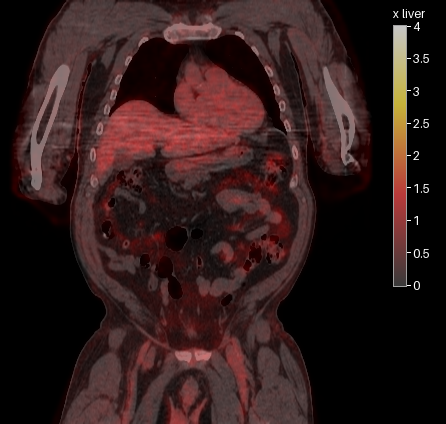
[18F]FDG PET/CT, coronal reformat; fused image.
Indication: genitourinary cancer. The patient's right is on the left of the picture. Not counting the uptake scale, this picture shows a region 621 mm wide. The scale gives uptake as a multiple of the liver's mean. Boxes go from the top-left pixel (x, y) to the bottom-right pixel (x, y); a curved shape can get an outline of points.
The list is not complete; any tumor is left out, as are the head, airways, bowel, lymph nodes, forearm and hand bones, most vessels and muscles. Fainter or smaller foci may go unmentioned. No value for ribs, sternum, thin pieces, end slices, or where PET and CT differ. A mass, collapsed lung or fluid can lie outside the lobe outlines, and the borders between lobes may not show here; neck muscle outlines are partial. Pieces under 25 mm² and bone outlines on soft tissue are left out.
The plane lies in the front part of the trunk.
On this slice:
- Urinary bladder: (188, 328) to (195, 337)
- Gallbladder: (113, 154) to (133, 170); mean uptake 0.5 times the liver's
- Liver: (96, 101) to (238, 185); here 0.9 times the whole liver's mean
- Right middle lobe: (110, 79) to (174, 112); mean uptake 0.2 times the liver's
- Left upper lobe: outline (226, 36) (234, 36) (241, 39) (257, 58) (272, 88) (273, 100) (278, 105) (278, 119) (284, 130) (274, 127) (273, 120) (267, 112) (262, 99) (247, 83) (238, 80) (210, 59) (209, 54) (206, 52) (207, 43); mean uptake 0.2 times the liver's
- Right upper lobe: (123, 39) to (186, 82); mean uptake 0.2 times the liver's
- Pancreas: (183, 171) to (208, 187); mean uptake 0.3 times the liver's
- Stomach: (166, 146) to (252, 179); mean uptake 0.5 times the liver's
- Myocardium: (212, 84) to (264, 132); mean uptake 0.8 times the liver's
- Right atrium: (173, 81) to (199, 123); mean uptake 0.8 times the liver's
- Left ventricle: (226, 90) to (258, 125); mean uptake 0.9 times the liver's
- Right ventricle: (197, 77) to (232, 128); mean uptake 0.8 times the liver's
- Aorta: (185, 64) to (201, 91)
- Left external iliac or femoral artery: (232, 336) to (243, 359)
- Right femoral artery: (138, 341) to (148, 359)
- Left femoral vein: (226, 343) to (236, 363); mean uptake 0.7 times the liver's
- Right femoral vein: (146, 349) to (154, 361)
- Portal and splenic vein: (158, 143) to (163, 145)
- Pulmonary artery: (205, 68) to (225, 78); mean uptake 0.8 times the liver's
- Left iliopsoas: (255, 326) to (265, 335)
- Left pubic bone near the pubic tubercle: (195, 351) to (210, 359); mean uptake 0.8 times the liver's
- Right pubic bone near the pubic tubercle: (175, 351) to (190, 361); mean uptake 0.7 times the liver's
- Left humerus: outline (324, 68) (327, 69) (331, 82) (339, 95) (346, 101) (354, 120) (354, 134) (348, 150) (352, 160) (346, 164) (344, 164) (341, 157) (341, 133) (332, 101) (326, 89); mean uptake 0.3 times the liver's
- Right humerus: outline (62, 64) (66, 64) (68, 68) (67, 82) (43, 144) (40, 156) (40, 185) (38, 188) (34, 188) (32, 187) (31, 158) (32, 128) (44, 102) (50, 81) (56, 69); mean uptake 0.3 times the liver's
- Sternum: (173, 23) to (209, 40)
- Right ribs: (165, 32) to (167, 38) and (138, 38) to (147, 46) and (126, 56) to (131, 65) and (115, 75) to (122, 83) and (110, 90) to (116, 98) and (104, 105) to (109, 113) and (97, 124) to (102, 134) and (91, 148) to (95, 160) and (91, 176) to (96, 185)
- Left ribs: (216, 28) to (220, 35) and (235, 32) to (243, 38) and (251, 47) to (257, 55) and (264, 66) to (272, 76) and (273, 84) to (278, 95) and (279, 101) to (284, 110) and (284, 120) to (290, 130) and (292, 146) to (297, 158) and (291, 176) to (296, 187)